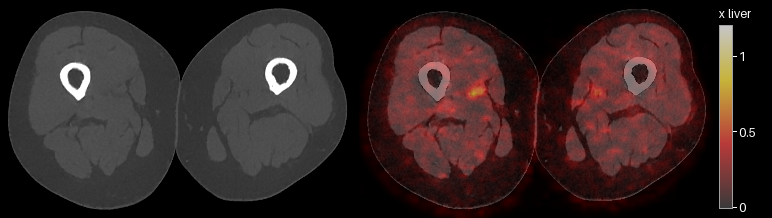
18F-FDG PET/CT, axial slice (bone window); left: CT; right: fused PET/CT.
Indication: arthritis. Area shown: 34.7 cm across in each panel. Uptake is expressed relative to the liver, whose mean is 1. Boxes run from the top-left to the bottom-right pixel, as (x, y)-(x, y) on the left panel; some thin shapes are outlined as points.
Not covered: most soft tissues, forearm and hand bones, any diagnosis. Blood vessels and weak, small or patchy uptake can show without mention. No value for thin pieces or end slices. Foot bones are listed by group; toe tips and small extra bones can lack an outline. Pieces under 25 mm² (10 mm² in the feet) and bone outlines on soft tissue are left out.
Thighs.
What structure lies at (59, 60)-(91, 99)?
Right femur, about 0.1 x liver.
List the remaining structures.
Left femur: (265, 56)-(298, 95); about 0.1 x liver